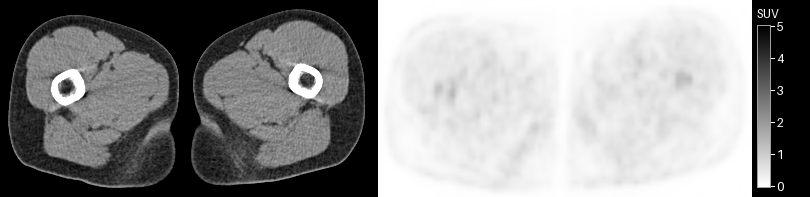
18F-FDG PET/CT, axial slice; left: CT; right: PET, darker meaning more uptake.
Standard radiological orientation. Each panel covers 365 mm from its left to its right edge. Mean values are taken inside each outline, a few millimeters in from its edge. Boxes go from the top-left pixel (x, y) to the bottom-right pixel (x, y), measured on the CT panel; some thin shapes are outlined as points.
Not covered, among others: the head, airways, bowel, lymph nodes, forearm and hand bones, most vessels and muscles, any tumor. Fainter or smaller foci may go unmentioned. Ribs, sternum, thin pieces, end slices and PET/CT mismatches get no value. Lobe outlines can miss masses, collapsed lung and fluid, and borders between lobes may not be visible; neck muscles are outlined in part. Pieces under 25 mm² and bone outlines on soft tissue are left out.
Level of the upper thighs, below the pelvic bones.
| Structure | Location | Uptake |
|---|---|---|
| left gluteus maximus | (263, 110) to (327, 163) | SUVmean 0.4 |
| right gluteus maximus | (46, 119) to (105, 163) | SUVmean 0.3 |
| left femur | (289, 63) to (322, 97) | SUVmean 0.9 |
| right femur | (51, 69) to (84, 105) | SUVmean 0.8 |